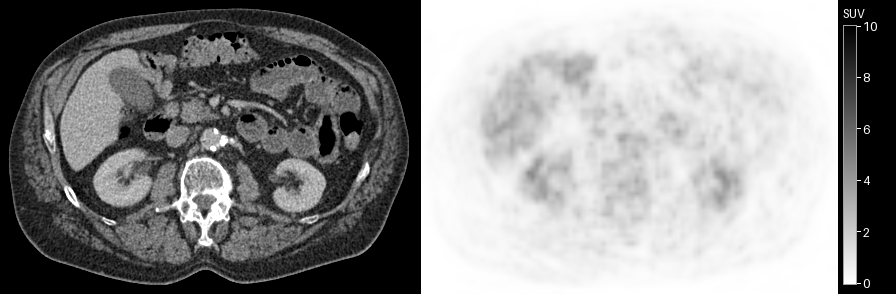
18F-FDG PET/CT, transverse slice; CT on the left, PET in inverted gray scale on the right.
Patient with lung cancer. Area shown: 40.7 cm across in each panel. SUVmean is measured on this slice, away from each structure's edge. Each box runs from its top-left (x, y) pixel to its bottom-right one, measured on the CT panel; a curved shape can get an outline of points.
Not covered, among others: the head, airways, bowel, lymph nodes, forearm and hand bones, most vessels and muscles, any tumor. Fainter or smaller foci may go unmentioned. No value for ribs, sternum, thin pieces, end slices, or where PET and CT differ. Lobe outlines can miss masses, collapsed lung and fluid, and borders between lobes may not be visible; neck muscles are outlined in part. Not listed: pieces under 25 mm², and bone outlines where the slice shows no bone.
Abdomen.
Gallbladder, (108, 67) to (152, 109), SUVmean about 1.5. The left kidney is at (273, 159) to (326, 210), SUVmean about 2.7. The right kidney is at (93, 148) to (150, 206), SUVmean about 2.6. The liver is at (60, 48) to (141, 170), SUVmean about 2.5. Pancreas, (180, 99) to (216, 121), SUVmean about 1.8. Aorta (202, 128) to (222, 149): SUVmean about 2.4. Inferior vena cava (167, 125) to (189, 146): SUVmean about 1.9. The left deep back muscles are at (214, 214) to (290, 258), SUVmean about 0.7. The right deep back muscles are at (120, 216) to (195, 260), SUVmean about 0.9. Left psoas (236, 164) to (258, 201): SUVmean about 1.1. Right psoas, (151, 164) to (173, 200), SUVmean about 1.0. Vertebrae (parts of two levels) (156, 157) to (235, 221) and (190, 208) to (219, 244): SUVmean about 2.1. Right ribs at (45, 131) to (55, 147) and (63, 185) to (78, 206) and (102, 217) to (115, 224). The left ribs are at (357, 162) to (369, 180) and (302, 214) to (318, 223).
Increased uptake in or close to the left kidney lies at (297, 172) to (306, 182); peak SUV 4.4 in this picture. Increased uptake in or close to the right kidney lies at (107, 171) to (113, 178); peak SUV 4.5 in this picture.